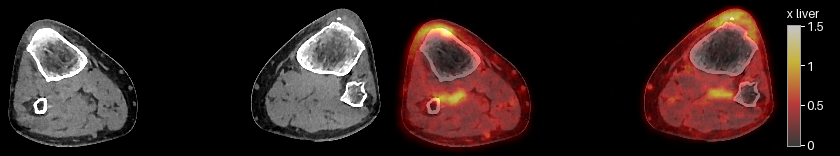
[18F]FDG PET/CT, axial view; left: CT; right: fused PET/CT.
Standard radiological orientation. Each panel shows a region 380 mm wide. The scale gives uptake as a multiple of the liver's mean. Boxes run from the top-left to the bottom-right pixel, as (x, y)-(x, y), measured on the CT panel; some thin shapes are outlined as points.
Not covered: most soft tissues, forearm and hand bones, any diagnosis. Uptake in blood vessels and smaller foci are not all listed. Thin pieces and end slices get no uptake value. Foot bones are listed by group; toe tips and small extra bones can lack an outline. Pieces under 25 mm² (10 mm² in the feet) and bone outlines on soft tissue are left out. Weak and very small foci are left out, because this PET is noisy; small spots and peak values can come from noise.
The slice passes through the lower legs.
| Structure | Location | Uptake |
|---|---|---|
| left fibula | (341, 82)-(366, 105) | mean uptake 0.1 times the liver's |
| right fibula | (34, 97)-(47, 113) | - |
| left tibia | (297, 19)-(365, 74) | mean uptake 0.1 times the liver's |
| right tibia | (26, 26)-(87, 81) | mean uptake 0.1 times the liver's |